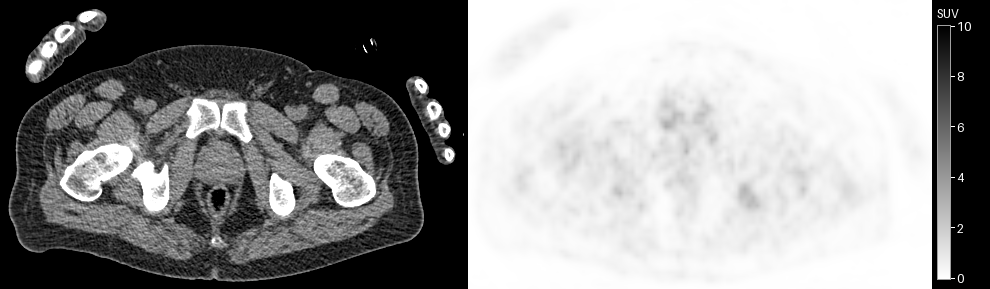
FDG PET/CT, transverse slice; CT on the left, PET in inverted gray scale on the right.
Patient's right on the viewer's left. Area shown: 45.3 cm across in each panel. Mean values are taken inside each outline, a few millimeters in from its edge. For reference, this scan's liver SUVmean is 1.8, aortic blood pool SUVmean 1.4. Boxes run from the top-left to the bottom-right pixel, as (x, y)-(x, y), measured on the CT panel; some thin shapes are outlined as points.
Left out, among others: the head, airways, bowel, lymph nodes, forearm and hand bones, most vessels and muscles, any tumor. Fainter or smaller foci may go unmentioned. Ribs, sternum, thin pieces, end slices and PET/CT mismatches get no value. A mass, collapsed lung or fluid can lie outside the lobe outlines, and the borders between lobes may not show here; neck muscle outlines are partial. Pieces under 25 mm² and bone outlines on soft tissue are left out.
Pelvic level.
Left femoral artery at (299, 106)-(305, 116). Right femoral artery: (134, 98)-(144, 108). Left femoral vein at (288, 109)-(296, 116). Right femoral vein at (143, 100)-(156, 111). Left gluteus maximus, (234, 211)-(378, 260), SUVmean 0.6. Right gluteus maximus, (46, 198)-(194, 257), SUVmean 0.6. Left iliopsoas (311, 124)-(341, 150): SUVmean 0.7. Right iliopsoas, (98, 111)-(131, 136), SUVmean 0.8. Left ischium (269, 174)-(294, 216): SUVmean 2.1. The left pubic bone is at (222, 103)-(251, 142), SUVmean 1.8. The right ischium is at (138, 164)-(168, 211), SUVmean 1.4. The right pubic bone is at (186, 98)-(219, 137), SUVmean 2.0. Coccyx or lowest sacrum: (211, 237)-(221, 243). The left femur is at (314, 154)-(375, 206), SUVmean 0.9. Right femur, (61, 140)-(138, 200), SUVmean 0.9.